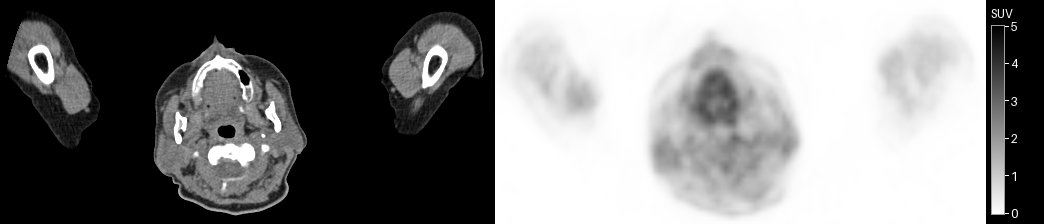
FDG PET/CT, axial view; CT on the left, PET in inverted gray scale on the right.
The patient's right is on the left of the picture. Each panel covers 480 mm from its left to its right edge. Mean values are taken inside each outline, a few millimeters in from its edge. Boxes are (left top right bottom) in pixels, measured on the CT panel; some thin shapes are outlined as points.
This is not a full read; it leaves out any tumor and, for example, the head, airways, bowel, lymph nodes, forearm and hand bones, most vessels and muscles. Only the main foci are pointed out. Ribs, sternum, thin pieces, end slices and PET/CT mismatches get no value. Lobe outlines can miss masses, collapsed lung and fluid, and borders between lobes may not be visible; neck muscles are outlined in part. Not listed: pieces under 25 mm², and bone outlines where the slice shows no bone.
Level of the upper cervical spine.
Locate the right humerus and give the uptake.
At (28 43 53 83); mean SUV 0.9.
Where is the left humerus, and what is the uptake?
At (423 44 447 86); mean SUV 0.9.
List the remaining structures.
Cervical vertebrae (parts of two levels): (241 144 254 160) and (209 145 222 163) and (261 145 268 152) and (223 145 245 163)